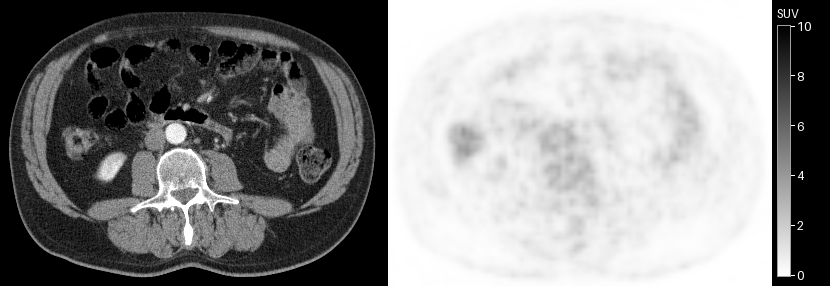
FDG PET/CT, transverse slice; left: CT; right: PET, darker meaning more uptake.
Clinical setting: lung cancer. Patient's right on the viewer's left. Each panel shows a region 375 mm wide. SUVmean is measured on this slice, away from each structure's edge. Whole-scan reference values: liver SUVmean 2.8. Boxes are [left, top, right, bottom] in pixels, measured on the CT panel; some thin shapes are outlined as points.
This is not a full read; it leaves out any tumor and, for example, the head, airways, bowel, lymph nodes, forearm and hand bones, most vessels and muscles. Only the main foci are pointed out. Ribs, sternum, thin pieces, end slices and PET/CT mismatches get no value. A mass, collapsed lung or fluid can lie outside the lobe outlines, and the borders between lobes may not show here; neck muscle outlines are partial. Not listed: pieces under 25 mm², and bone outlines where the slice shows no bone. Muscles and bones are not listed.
Abdominal level.
Right kidney at [98, 152, 125, 181]. The aorta is at [166, 123, 185, 144], SUVmean 2.4, similar to the liver. Inferior vena cava [144, 129, 165, 148]: SUVmean 2.5, similar to the liver.